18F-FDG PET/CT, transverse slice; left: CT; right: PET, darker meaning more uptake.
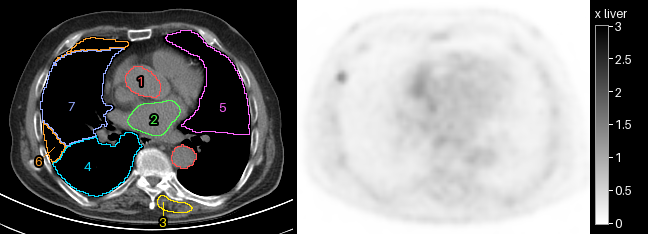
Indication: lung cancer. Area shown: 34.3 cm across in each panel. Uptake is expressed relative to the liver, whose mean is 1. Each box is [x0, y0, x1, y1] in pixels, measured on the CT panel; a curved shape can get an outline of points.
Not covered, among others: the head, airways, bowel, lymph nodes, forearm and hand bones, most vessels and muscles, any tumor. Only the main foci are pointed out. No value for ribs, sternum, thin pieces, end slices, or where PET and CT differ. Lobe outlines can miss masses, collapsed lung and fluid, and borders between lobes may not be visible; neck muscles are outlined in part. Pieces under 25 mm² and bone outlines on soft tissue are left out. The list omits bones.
Thoracic level.
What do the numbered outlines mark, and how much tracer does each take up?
1: aorta, mean uptake 0.7 times the liver's
2: left atrium, mean uptake 0.7 times the liver's
3: left deep back muscles, mean uptake 0.4 times the liver's
4: right lower lobe, mean uptake 0.3 times the liver's
5: left upper lobe, mean uptake 0.2 times the liver's
6: right upper lobe
7: right middle lobe, mean uptake 0.2 times the liver's
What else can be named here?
Left lower lobe: [177, 125, 249, 195]; mean uptake 0.2 times the liver's
Myocardium: [168, 68, 203, 104]; mean uptake 0.6 times the liver's
Right atrium: [108, 64, 124, 95]
Right ventricle: [144, 49, 185, 79]; mean uptake 0.6 times the liver's
Right deep back muscles: [117, 192, 147, 207]; mean uptake 0.4 times the liver's